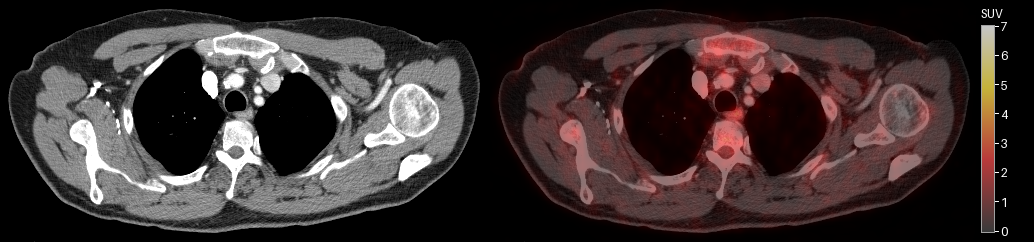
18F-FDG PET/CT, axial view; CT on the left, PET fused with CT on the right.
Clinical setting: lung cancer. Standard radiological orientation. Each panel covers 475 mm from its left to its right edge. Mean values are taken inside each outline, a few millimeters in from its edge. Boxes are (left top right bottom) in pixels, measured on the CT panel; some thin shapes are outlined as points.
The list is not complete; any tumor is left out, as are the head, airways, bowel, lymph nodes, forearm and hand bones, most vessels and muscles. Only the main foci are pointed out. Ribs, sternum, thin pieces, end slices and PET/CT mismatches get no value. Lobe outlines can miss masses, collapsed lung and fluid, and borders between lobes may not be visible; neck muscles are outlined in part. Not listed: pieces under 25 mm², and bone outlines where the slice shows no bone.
Thoracic level.
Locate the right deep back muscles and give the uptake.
At (200 165 230 195); SUVmean 0.6.
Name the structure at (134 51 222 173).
Right upper lobe, SUVmean 0.3.
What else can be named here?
Right scapula: outline 81,119 92,125 99,154 111,167 123,172 133,182 144,185 148,181 153,187 160,185 163,189 143,189 118,172 99,169 95,182 102,199 99,203 94,202 85,164 86,150 70,136 72,125; SUVmean 1.3
Sternum: (212 33 277 58)
Left clavicle: (261 56 274 72)
Left scapula: (364 122 430 147) and (399 154 431 179) and (331 164 343 168); SUVmean 0.9
Vertebra: outline 231,122 236,122 250,134 251,153 259,157 262,164 245,162 237,171 231,196 228,196 232,171 218,159 218,154 225,153 236,160 245,153 237,144 223,149 226,123; SUVmean 2.2
Left upper lobe: (255 74 334 173); SUVmean 0.4
Left ribs: (294 60 308 75) and (332 99 345 121) and (253 139 260 152) and (298 157 330 176)
Left deep back muscles: (238 167 270 195); SUVmean 0.5
Left humerus: (389 84 438 132); SUVmean 0.5
Right ribs: (145 59 161 75) and (125 111 131 133) and outline 204,166 206,167 201,176 193,181 174,184 165,178 185,176